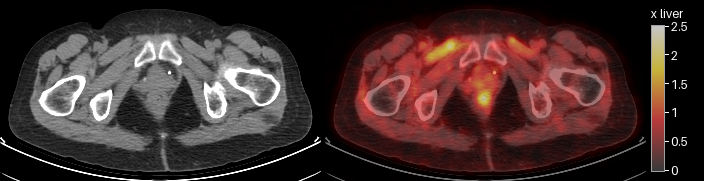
PET/CT with FDG, axial view; left: CT; right: fused PET/CT.
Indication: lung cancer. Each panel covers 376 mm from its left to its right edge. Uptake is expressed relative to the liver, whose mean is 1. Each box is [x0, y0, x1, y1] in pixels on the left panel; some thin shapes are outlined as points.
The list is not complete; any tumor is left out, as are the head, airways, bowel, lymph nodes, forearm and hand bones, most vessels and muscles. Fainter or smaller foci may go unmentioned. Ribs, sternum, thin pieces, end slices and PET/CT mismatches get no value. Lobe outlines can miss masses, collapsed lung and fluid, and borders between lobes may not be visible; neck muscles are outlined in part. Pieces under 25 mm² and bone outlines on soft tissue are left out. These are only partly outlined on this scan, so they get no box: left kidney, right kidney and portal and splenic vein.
Pelvis.
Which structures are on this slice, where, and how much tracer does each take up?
Anatomy and uptake:
- Left femoral artery: [214, 39, 220, 46]
- Right femoral artery: [94, 42, 98, 47]
- Left femoral vein: [207, 42, 212, 47]
- Left gluteus maximus: [180, 105, 281, 145]; about 0.5 x liver
- Right gluteus maximus: [39, 115, 145, 150]; about 0.5 x liver
- Left iliopsoas muscle: [224, 46, 247, 63]; about 0.6 x liver
- Right iliopsoas muscle: [72, 53, 91, 70]; about 0.8 x liver
- Left ischium: [204, 83, 226, 118]; about 0.5 x liver
- Left pubis: [158, 39, 181, 64]; about 0.7 x liver
- Right ischium: [90, 90, 111, 120]; about 0.7 x liver
- Right pelvic bone: [134, 41, 155, 66]; about 0.6 x liver
- Left femur: [223, 65, 279, 105]; about 0.3 x liver
- Right femur: [40, 75, 85, 115]; about 0.4 x liver
Further areas of uptake in the abdomen or pelvis: [156, 95, 161, 101]; up to 2.3 x liver.